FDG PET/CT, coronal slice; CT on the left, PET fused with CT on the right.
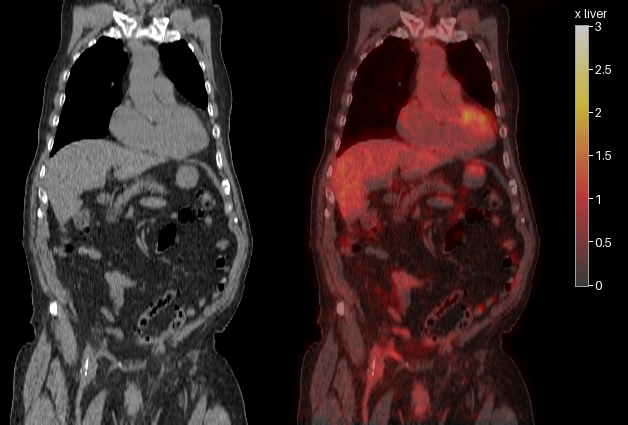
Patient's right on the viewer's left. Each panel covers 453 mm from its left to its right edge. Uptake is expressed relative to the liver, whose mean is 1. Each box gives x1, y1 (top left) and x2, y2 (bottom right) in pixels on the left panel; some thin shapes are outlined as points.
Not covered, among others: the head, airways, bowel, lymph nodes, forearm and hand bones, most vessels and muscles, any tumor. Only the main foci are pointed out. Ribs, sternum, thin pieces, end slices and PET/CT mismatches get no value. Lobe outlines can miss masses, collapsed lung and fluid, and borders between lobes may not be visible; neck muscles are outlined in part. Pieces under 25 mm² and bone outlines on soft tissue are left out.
The plane lies in the front part of the trunk.
Liver x1=45 y1=141 x2=164 y2=224: here 0.9 times the whole liver's mean. Right lower lobe at x1=51 y1=141 x2=68 y2=155. The right middle lobe is at x1=56 y1=94 x2=119 y2=140, mean uptake 0.2 times the liver's. Left upper lobe x1=160 y1=41 x2=207 y2=108: mean uptake 0.2 times the liver's. The right upper lobe is at x1=66 y1=37 x2=127 y2=96, mean uptake 0.2 times the liver's. Pancreas outline 137,178 153,178 158,184 162,184 165,193 151,193 150,190 145,190 145,187 141,186 139,193 129,196 127,202 121,206 120,215 114,221 107,221 106,212 109,206 113,206 118,194 126,191 127,187 134,184: mean uptake 0.5 times the liver's. Stomach x1=176 y1=166 x2=197 y2=190: mean uptake 0.6 times the liver's. Myocardium, x1=170 y1=112 x2=207 y2=149, mean uptake 1.1 times the liver's. The right atrium is at x1=110 y1=103 x2=151 y2=149, mean uptake 0.7 times the liver's. The right ventricle is at x1=144 y1=119 x2=196 y2=155, mean uptake 0.7 times the liver's. The aorta is at x1=129 y1=47 x2=161 y2=118, mean uptake 0.8 times the liver's. Right femoral artery: x1=80 y1=347 x2=90 y2=377. The right femoral vein is at x1=88 y1=353 x2=96 y2=374. Pulmonary artery, x1=154 y1=78 x2=189 y2=115, mean uptake 0.8 times the liver's. The right iliopsoas is at x1=59 y1=319 x2=77 y2=365. The right ilium is at x1=50 y1=303 x2=56 y2=315. Left clavicle x1=154 y1=19 x2=167 y2=30: mean uptake 0.5 times the liver's. Right clavicle, x1=113 y1=12 x2=136 y2=36, mean uptake 0.6 times the liver's. The sternum is at x1=135 y1=25 x2=162 y2=40. Right ribs: x1=105 y1=28 x2=119 y2=36 and x1=89 y1=41 x2=95 y2=46 and x1=74 y1=53 x2=79 y2=61 and x1=64 y1=72 x2=68 y2=80 and x1=60 y1=94 x2=64 y2=105 and x1=53 y1=116 x2=58 y2=124 and x1=48 y1=141 x2=52 y2=149 and x1=40 y1=166 x2=44 y2=177 and x1=39 y1=187 x2=46 y2=199. Left ribs: x1=173 y1=31 x2=180 y2=40 and x1=189 y1=44 x2=192 y2=52 and x1=200 y1=62 x2=204 y2=71 and x1=205 y1=81 x2=209 y2=93 and x1=208 y1=106 x2=212 y2=115 and x1=213 y1=128 x2=218 y2=136 and x1=216 y1=153 x2=221 y2=168 and x1=222 y1=181 x2=229 y2=186.